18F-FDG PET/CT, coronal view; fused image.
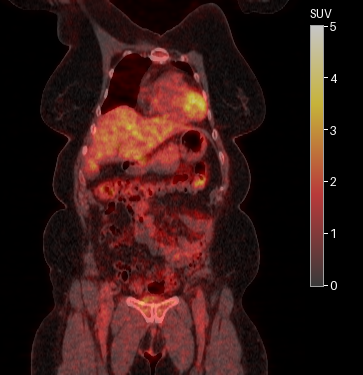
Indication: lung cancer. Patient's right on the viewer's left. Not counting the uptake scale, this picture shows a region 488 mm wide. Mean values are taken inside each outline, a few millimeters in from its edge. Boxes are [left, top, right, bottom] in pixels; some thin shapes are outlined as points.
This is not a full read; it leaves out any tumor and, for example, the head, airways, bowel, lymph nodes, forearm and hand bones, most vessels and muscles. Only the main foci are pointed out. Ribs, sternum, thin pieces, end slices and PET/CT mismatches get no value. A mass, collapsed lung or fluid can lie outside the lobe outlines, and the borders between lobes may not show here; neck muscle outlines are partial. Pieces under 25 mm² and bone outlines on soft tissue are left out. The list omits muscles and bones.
The plane lies in the front part of the trunk.
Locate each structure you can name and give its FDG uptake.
Outlined structures:
- Bladder: [142, 294, 159, 301]
- Gallbladder: [84, 165, 98, 179]; mean SUV 1.5, below the liver
- Liver: [84, 107, 188, 168]; mean SUV 2.3
- Middle lobe of the right lung: [101, 79, 139, 111]; mean SUV 0.5, well below the liver
- Upper lobe of the left lung: [175, 64, 190, 72]
- Upper lobe of the right lung: [112, 54, 150, 80]; mean SUV 0.6, well below the liver
- Pancreas: [149, 148, 177, 168]; mean SUV 1.9, below the liver
- Stomach with its contents: [180, 127, 206, 160] and [123, 161, 151, 175]; mean SUV 0.9, well below the liver
- Heart muscle: [184, 94, 205, 119]; SUV up to 4.1 here
- Left ventricle: [191, 103, 200, 115]
- Right ventricle: [150, 73, 190, 121]; mean SUV 1.6, below the liver
- Left femoral artery: [196, 289, 205, 316]
- Right external iliac or femoral artery: [101, 283, 108, 312]
- Left femoral vein: [192, 298, 198, 312]
- Right femoral vein: [106, 292, 112, 312]